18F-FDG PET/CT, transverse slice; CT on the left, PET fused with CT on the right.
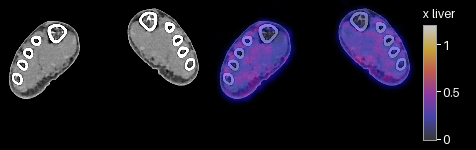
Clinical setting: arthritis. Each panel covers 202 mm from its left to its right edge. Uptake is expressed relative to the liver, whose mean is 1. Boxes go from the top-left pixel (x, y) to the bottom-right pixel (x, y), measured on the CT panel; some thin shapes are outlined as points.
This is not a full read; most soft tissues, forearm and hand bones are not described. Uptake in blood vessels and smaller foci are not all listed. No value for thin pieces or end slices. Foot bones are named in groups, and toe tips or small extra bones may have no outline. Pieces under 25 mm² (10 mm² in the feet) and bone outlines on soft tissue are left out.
Ankle or foot level.
Left metatarsal bones, outline (167, 22) (174, 23) (175, 33) (183, 37) (187, 56) (195, 60) (195, 67) (192, 70) (185, 68) (185, 59) (179, 56) (178, 48) (173, 44) (173, 34) (165, 30) (164, 25) and (139, 11) to (157, 31), mean uptake 0.1 times the liver's. The right metatarsal bones are at outline (33, 36) (40, 37) (40, 44) (32, 48) (28, 67) (22, 72) (22, 84) (16, 85) (12, 74) (18, 70) (16, 63) (23, 58) (24, 49) (32, 45) (30, 39) and (47, 23) to (66, 42), mean uptake 0.1 times the liver's.